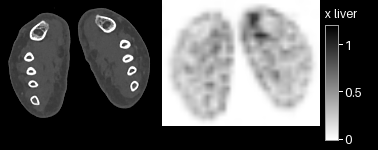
FDG PET/CT, axial view (bone window); left: CT; right: PET, darker meaning more uptake.
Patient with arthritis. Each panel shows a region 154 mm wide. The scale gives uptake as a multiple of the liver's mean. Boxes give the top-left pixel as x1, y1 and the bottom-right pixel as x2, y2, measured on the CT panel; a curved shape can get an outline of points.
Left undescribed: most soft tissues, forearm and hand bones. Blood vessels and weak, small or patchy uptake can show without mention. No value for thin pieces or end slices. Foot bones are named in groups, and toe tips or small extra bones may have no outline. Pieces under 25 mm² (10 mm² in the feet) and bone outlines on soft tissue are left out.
Ankle or foot level.
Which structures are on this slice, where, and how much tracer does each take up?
Anatomy and uptake:
Left metatarsal bones: x1=120 y1=38 x2=137 y2=77 and x1=95 y1=14 x2=115 y2=33 and x1=130 y1=80 x2=139 y2=91; mean uptake 0.2 times the liver's
Right metatarsal bones: x1=29 y1=20 x2=49 y2=40 and x1=24 y1=52 x2=37 y2=88 and x1=30 y1=95 x2=39 y2=105; mean uptake 0.2 times the liver's
A focus of increased uptake lies near the midline, next to the left metatarsal bones, at x1=89 y1=14 x2=95 y2=25; peak uptake 0.9 times the liver's mean. Blood vessels and other physiologic uptake can look like this, as can disease.